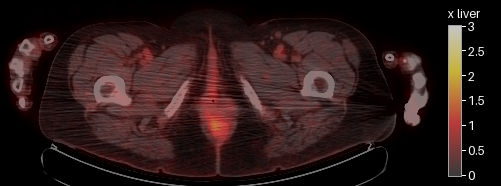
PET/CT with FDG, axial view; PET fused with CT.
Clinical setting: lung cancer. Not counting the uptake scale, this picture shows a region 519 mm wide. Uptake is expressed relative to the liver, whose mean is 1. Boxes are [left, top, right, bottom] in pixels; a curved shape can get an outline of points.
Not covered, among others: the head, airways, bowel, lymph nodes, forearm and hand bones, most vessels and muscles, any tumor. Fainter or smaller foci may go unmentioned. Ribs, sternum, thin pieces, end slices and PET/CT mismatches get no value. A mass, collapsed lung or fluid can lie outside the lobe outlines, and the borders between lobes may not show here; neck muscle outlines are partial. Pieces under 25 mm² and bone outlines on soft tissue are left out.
The slice passes through the pelvis.
Structures:
- Left gluteus maximus: [268, 110, 337, 155]; mean uptake 0.2 times the liver's
- Right gluteus maximus: [91, 115, 171, 157]; mean uptake 0.3 times the liver's
- Left inferior pubic (ischiopubic) ramus and ischium: outline 241,77 249,84 257,96 264,108 264,113 259,112 249,100 240,81
- Right inferior pubic (ischiopubic) ramus and ischium: outline 185,81 188,81 188,85 182,100 172,115 167,116 164,111 165,108
- Left femur: [300, 70, 334, 97]; mean uptake 0.2 times the liver's
- Right femur: [93, 75, 131, 106]; mean uptake 0.4 times the liver's